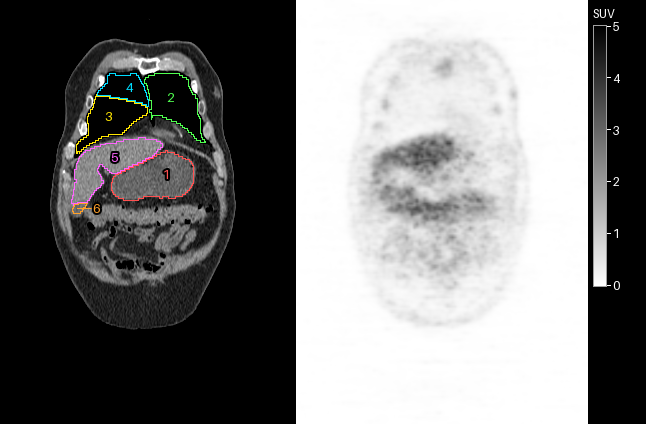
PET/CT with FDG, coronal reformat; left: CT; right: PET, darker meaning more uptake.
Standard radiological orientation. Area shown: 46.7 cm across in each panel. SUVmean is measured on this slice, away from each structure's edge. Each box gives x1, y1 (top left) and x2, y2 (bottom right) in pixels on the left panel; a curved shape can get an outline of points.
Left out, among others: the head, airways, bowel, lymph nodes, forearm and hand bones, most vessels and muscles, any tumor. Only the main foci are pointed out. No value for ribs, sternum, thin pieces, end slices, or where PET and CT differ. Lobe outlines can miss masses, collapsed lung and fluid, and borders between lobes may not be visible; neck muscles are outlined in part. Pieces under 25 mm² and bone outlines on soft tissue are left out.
The plane lies in the front part of the trunk.
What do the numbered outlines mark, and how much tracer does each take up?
1: stomach, SUVmean about 1.1
2: left upper lobe, SUVmean about 0.3
3: right middle lobe, SUVmean about 0.3
4: right upper lobe, SUVmean about 0.3
5: liver, SUVmean about 2.3
6: gallbladder, SUVmean about 0.7
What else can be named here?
Right ventricle: x1=153 y1=128 x2=172 y2=136
Sternum: x1=137 y1=58 x2=160 y2=74
Right ribs: x1=86 y1=96 x2=92 y2=106 and x1=78 y1=120 x2=83 y2=132
Left rib: x1=200 y1=101 x2=203 y2=110